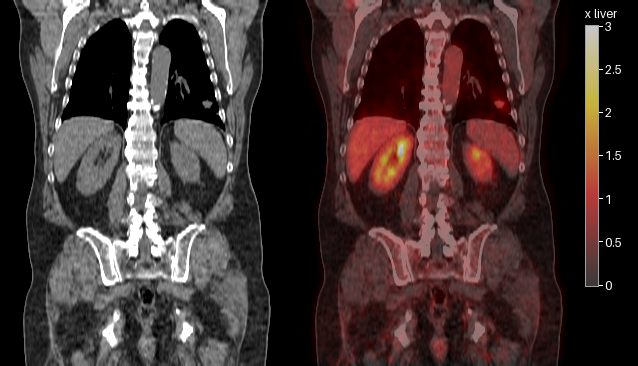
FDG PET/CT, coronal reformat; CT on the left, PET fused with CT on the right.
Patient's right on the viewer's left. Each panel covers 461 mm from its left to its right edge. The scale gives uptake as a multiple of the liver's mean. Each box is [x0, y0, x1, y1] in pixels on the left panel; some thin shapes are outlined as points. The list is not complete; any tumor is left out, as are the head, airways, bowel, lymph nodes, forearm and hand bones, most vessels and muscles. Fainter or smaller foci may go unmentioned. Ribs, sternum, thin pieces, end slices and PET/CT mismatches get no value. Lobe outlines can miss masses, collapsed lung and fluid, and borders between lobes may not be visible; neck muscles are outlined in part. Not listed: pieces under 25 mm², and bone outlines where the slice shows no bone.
The plane lies in the back part of the trunk.
The left kidney is at [170, 141, 200, 180], mean uptake 1.2 times the liver's. Right kidney [77, 135, 120, 193]: mean uptake 1.4 times the liver's. Liver, [54, 116, 114, 180], mean uptake on this slice 1.0 times the whole liver's mean. Left lower lobe [162, 59, 223, 127]: mean uptake 0.3 times the liver's. The right lower lobe is at [62, 56, 130, 127], mean uptake 0.3 times the liver's. Left upper lobe [160, 19, 210, 83]: mean uptake 0.2 times the liver's. Right upper lobe, [79, 19, 130, 65], mean uptake 0.2 times the liver's. Spleen, [174, 119, 225, 177], mean uptake 0.7 times the liver's. The aorta is at [150, 44, 171, 105], mean uptake 0.7 times the liver's. Left deep back muscles [149, 0, 165, 15]: mean uptake 0.2 times the liver's. The right deep back muscles are at [121, 0, 138, 15], mean uptake 0.3 times the liver's. Left gluteus maximus, [217, 278, 246, 334] and [203, 344, 231, 365], mean uptake 0.3 times the liver's. The right gluteus maximus is at [73, 353, 84, 365] and [52, 307, 59, 318]. Left gluteus medius [191, 228, 228, 287]: mean uptake 0.2 times the liver's. Right gluteus medius, [50, 235, 96, 302], mean uptake 0.3 times the liver's. Left psoas at [159, 166, 169, 196]. Right psoas, [109, 166, 125, 218], mean uptake 0.2 times the liver's. Left ilium, [173, 222, 204, 281], mean uptake 0.5 times the liver's. Left ischium at [179, 322, 192, 340]. Left hip bone at [176, 310, 179, 315]. The right ilium is at [77, 228, 118, 284], mean uptake 0.5 times the liver's. Right hip bone [103, 310, 119, 346]: mean uptake 0.4 times the liver's. The sacrum is at [112, 238, 175, 281], mean uptake 0.5 times the liver's. Left scapula, outline 203,0 208,0 209,3 214,3 215,6 222,6 224,9 226,62 231,75 231,93 228,93 227,90 229,75 226,68 224,34 220,22 212,12 209,12 207,6 203,5, mean uptake 0.2 times the liver's. Right scapula outline 64,0 89,0 89,2 88,5 80,9 80,12 72,16 71,21 68,22 65,28 61,52 54,69 55,90 51,90 56,47 61,40: mean uptake 0.4 times the liver's. The vertebrae (parts of 17 levels) are at [140, 0, 148, 12] and [122, 9, 128, 12] and [136, 13, 154, 21] and [135, 19, 139, 27] and [150, 19, 159, 27] and [138, 31, 143, 33] and [148, 31, 152, 33] and [135, 34, 153, 49] and [134, 50, 149, 62] and [134, 59, 146, 71] and [133, 69, 144, 80] and [131, 81, 146, 93] and [130, 94, 149, 105] and [131, 106, 151, 121] and [126, 122, 154, 137] and [126, 138, 156, 152] and [126, 153, 155, 171] and [128, 172, 155, 190] and [127, 194, 133, 205] and [145, 194, 160, 205] and [144, 206, 157, 230] and outline 131,210 135,210 137,215 141,216 141,221 137,228 137,234 136,228 134,227 132,221 122,221 122,219 126,219 127,216 130,215 and outline 156,222 156,224 159,225 160,230 155,231 155,234 157,235 155,243 152,237 148,237 146,228 148,231 154,231 156,227 and [126, 225, 142, 243], mean uptake 0.6 times the liver's. The right ribs are at [126, 19, 132, 27] and [88, 25, 97, 33] and [133, 31, 135, 37] and [79, 38, 84, 46] and [73, 53, 78, 58] and [69, 66, 74, 74] and [66, 78, 71, 87] and [62, 97, 67, 105] and [56, 119, 60, 130] and [48, 144, 53, 152] and [48, 172, 52, 180]. Left ribs at [163, 16, 177, 24] and [182, 16, 196, 24] and [199, 31, 206, 40] and [203, 44, 209, 52] and [207, 59, 213, 68] and [210, 75, 216, 83] and [215, 91, 219, 99] and [220, 109, 224, 121] and [227, 135, 231, 146] and [227, 163, 231, 171].
Increased uptake in or close to the right kidney lies at [97, 169, 101, 174] and [105, 141, 113, 159]; brightest of these: peak above 3 times the liver's mean, the top of the scale.